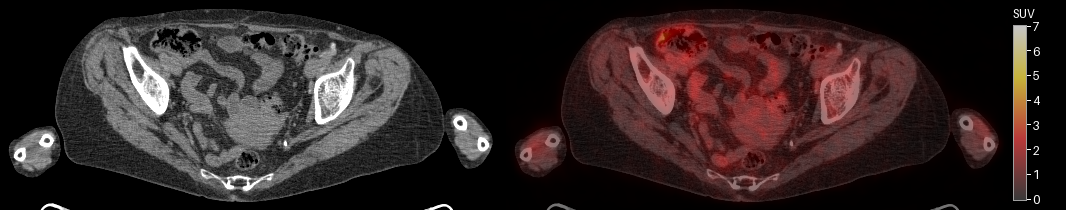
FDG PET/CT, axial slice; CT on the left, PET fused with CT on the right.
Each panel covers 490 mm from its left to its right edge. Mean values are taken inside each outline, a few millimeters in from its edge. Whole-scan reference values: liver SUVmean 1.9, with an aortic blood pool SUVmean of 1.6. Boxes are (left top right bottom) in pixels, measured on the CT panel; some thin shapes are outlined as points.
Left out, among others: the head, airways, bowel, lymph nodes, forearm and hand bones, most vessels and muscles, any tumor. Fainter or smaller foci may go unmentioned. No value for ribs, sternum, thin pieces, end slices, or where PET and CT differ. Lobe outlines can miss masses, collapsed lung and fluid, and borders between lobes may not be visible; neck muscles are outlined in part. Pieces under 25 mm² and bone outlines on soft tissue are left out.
Pelvic level.
[{"structure": "left external iliac or femoral artery", "location": "(321 50 332 61)"}, {"structure": "left external iliac vein", "location": "(304 58 321 77)"}, {"structure": "right external iliac vein", "location": "(171 58 181 74)"}, {"structure": "left gluteus maximus", "location": "outline 387,110 390,110 389,118 380,128 349,148 298,174 282,175 285,162 297,153 351,122", "uptake": "SUVmean about 0.6"}, {"structure": "right gluteus maximus", "location": "outline 104,98 160,141 184,153 198,170 198,177 185,174 122,137 105,115 102,108", "uptake": "SUVmean about 0.7"}, {"structure": "left gluteus medius", "location": "(356 61 406 117)", "uptake": "SUVmean about 0.7"}, {"structure": "right gluteus medius", "location": "outline 93,47 101,52 99,61 104,75 130,102 133,112 91,88 87,53", "uptake": "SUVmean about 0.8"}, {"structure": "left gluteus minimus", "location": "outline 368,59 377,62 375,86 355,111 339,120 361,83", "uptake": "SUVmean about 0.8"}, {"structure": "right gluteus minimus", "location": "outline 108,45 118,49 127,78 146,108 134,103 111,74 107,64", "uptake": "SUVmean about 0.9"}, {"structure": "left iliopsoas", "location": "outline 359,42 367,45 366,51 360,57 347,58 335,71 313,74 317,64 343,58", "uptake": "SUVmean about 1.0"}, {"structure": "right iliopsoas", "location": "(140 52 172 77) and (124 33 135 48)", "uptake": "SUVmean about 1.6"}, {"structure": "left ilium and acetabulum", "location": "(314 58 353 123)", "uptake": "SUVmean about 1.4"}, {"structure": "right ilium", "location": "(124 47 169 114)", "uptake": "SUVmean about 1.3"}, {"structure": "sacrum", "location": "outline 202,169 222,179 228,176 247,176 253,179 270,173 272,175 269,180 262,178 245,191 242,188 243,183 234,183 235,188 225,188 218,178 204,177 201,174"}]